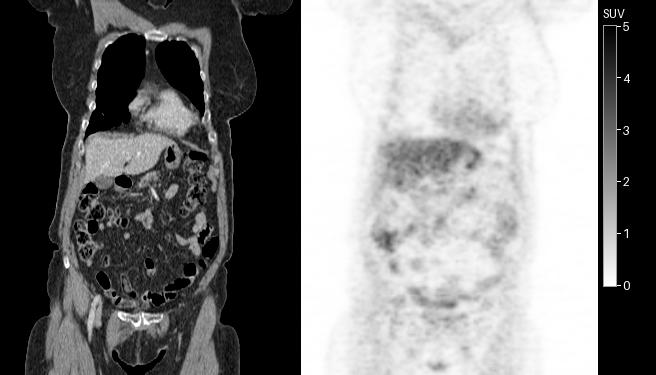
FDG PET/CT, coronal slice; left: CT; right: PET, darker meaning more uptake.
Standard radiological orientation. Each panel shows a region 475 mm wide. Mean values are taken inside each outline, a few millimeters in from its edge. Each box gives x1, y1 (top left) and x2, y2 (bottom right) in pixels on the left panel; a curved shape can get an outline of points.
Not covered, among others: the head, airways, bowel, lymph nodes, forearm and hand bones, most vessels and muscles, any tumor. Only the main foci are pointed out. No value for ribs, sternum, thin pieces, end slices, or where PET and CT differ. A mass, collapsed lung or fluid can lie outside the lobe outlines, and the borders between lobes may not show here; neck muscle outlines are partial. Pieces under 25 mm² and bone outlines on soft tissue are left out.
The plane lies in the front part of the trunk.
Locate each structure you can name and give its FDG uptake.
Gallbladder, x1=94 y1=174 x2=112 y2=188, mean SUV 2.0, below the liver. Liver x1=84 y1=133 x2=174 y2=183: mean SUV 2.4. Middle lobe of the right lung x1=85 y1=94 x2=131 y2=134: mean SUV 0.3, well below the liver. The upper lobe of the left lung is at x1=156 y1=41 x2=203 y2=113, mean SUV 0.4, well below the liver. Upper lobe of the right lung, x1=96 y1=34 x2=144 y2=93, mean SUV 0.4, well below the liver. Pancreas: x1=137 y1=171 x2=160 y2=188. Stomach with its contents x1=164 y1=144 x2=181 y2=168: mean SUV 2.3, similar to the liver. The heart muscle is at x1=187 y1=112 x2=198 y2=125. Right atrium x1=129 y1=90 x2=144 y2=115: mean SUV 0.9, well below the liver. Right ventricle, x1=145 y1=90 x2=189 y2=136, mean SUV 1.2, below the liver. The right external iliac or femoral artery is at x1=87 y1=294 x2=99 y2=327. Right femoral vein at x1=96 y1=302 x2=101 y2=320. Portal or splenic vein: x1=126 y1=157 x2=130 y2=160. Right iliopsoas muscle, x1=70 y1=272 x2=90 y2=316, mean SUV 0.9. Left pubis x1=141 y1=313 x2=162 y2=325: mean SUV 1.5. Right pubis, x1=117 y1=311 x2=140 y2=327, mean SUV 1.4. Right iliac bone: x1=63 y1=257 x2=67 y2=267. Sternum: x1=146 y1=30 x2=163 y2=38. The right ribs are at x1=103 y1=41 x2=110 y2=48 and x1=95 y1=60 x2=99 y2=68 and x1=91 y1=81 x2=95 y2=89 and x1=89 y1=101 x2=95 y2=110 and x1=82 y1=120 x2=87 y2=128 and x1=79 y1=141 x2=83 y2=149. Left ribs at x1=200 y1=71 x2=205 y2=80 and x1=204 y1=94 x2=207 y2=100 and x1=202 y1=111 x2=209 y2=121 and x1=208 y1=133 x2=215 y2=140.